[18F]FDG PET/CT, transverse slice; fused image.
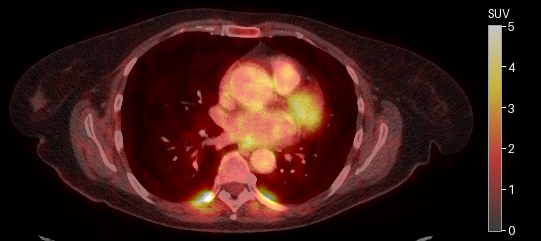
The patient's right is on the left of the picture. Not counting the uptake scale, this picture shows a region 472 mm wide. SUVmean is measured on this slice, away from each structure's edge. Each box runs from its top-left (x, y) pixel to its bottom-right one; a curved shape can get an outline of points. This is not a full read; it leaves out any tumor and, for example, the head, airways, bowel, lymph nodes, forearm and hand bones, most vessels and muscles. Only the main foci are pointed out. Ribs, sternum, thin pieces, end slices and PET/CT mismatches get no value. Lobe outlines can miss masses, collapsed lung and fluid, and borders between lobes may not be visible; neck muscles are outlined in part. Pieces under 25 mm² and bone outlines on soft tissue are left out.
Chest.
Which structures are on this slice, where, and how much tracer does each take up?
On this slice:
Left lower lobe: (257, 139) to (347, 203); SUVmean 1.0 outside the focus
Right lower lobe: (121, 116) to (236, 200); SUVmean 0.9
Right middle lobe: (121, 55) to (222, 121); SUVmean 0.6
Left upper lobe: outline (280, 36) (293, 36) (308, 42) (347, 70) (353, 82) (357, 109) (353, 140) (347, 154) (309, 140) (325, 115) (325, 92) (307, 66) (263, 40); SUVmean 0.6
Right upper lobe: (141, 32) to (256, 72); SUVmean 0.6
Myocardium: (292, 90) to (324, 125); SUVmean 3.5
Left atrium: (228, 109) to (294, 143); SUVmean 2.4
Right atrium: (220, 73) to (228, 89)
Aorta: (231, 66) to (271, 106) and (251, 149) to (274, 172); SUVmean 2.5
Junction of the right ventricular outflow tract and the main pulmonary artery: (272, 59) to (300, 92)
Left deep back muscles: (240, 203) to (271, 218); SUVmean 1.7
Right deep back muscles: (200, 201) to (228, 217); SUVmean 2.0
Left scapula: outline (382, 124) (387, 127) (384, 142) (369, 163) (357, 173) (356, 171) (371, 154) (378, 140)
Right scapula: outline (88, 115) (91, 116) (95, 137) (115, 170) (106, 165) (97, 144) (86, 131) (85, 119)
Sternum: (224, 25) to (260, 37)
Vertebrae (parts of two levels): (217, 153) to (251, 183) and (238, 190) to (250, 197) and (218, 195) to (251, 211); SUVmean 1.9
Right ribs: (124, 58) to (136, 75) and (114, 95) to (122, 111) and (115, 132) to (122, 152) and (127, 173) to (154, 203) and (203, 181) to (219, 201)
Left ribs: (346, 66) to (357, 83) and (357, 98) to (364, 112) and (354, 130) to (362, 148) and (326, 166) to (348, 197) and (250, 181) to (282, 209)
A focus of increased uptake lies in the chest, right of the midline, next to the right lower lobe and the right deep back muscles, at (195, 191) to (211, 204); peak above SUV 5, the top of the scale. Focal uptake at the edge of the left lower lobe, at (263, 192) to (274, 201): peak above SUV 5, the top of the scale.